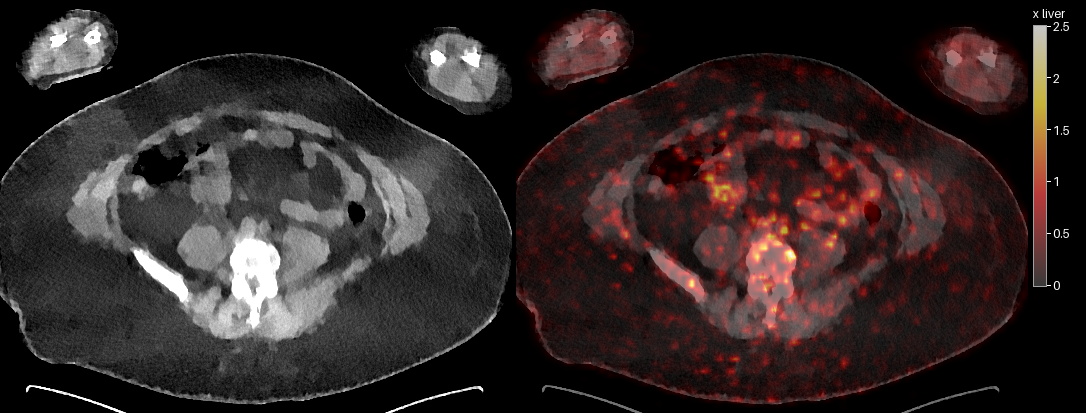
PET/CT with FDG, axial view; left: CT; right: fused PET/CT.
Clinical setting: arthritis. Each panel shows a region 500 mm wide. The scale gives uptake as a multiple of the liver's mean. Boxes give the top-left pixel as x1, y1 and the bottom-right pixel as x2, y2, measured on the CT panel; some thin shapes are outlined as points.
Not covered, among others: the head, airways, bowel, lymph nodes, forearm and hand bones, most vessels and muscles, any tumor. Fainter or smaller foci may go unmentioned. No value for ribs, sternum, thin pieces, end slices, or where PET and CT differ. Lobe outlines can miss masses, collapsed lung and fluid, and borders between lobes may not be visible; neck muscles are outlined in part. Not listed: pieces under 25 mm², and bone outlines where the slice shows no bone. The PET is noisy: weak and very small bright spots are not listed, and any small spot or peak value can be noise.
Lower abdomen, at the iliac crests.
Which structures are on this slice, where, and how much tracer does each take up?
| Structure | Location | Uptake |
|---|---|---|
| left common iliac artery | x1=258 y1=221 x2=270 y2=234 | - |
| right common iliac artery | x1=241 y1=217 x2=256 y2=231 | - |
| left common iliac vein | x1=243 y1=232 x2=253 y2=236 | - |
| right common iliac vein | x1=226 y1=230 x2=242 y2=242 | - |
| left deep back muscles | x1=263 y1=289 x2=330 y2=337 | mean uptake 0.3 times the liver's |
| right deep back muscles | x1=192 y1=289 x2=247 y2=336 | mean uptake 0.2 times the liver's |
| left psoas | x1=283 y1=230 x2=325 y2=274 | mean uptake 0.4 times the liver's |
| right psoas | x1=180 y1=227 x2=228 y2=269 | mean uptake 0.3 times the liver's |
| right ilium | outline 129,245 175,276 183,277 191,294 188,304 179,301 136,261 | mean uptake 0.6 times the liver's |
| vertebrae (parts of two levels) | x1=232 y1=239 x2=280 y2=275 and x1=229 y1=276 x2=243 y2=293 and x1=264 y1=276 x2=278 y2=294 and x1=235 y1=282 x2=249 y2=302 and x1=258 y1=282 x2=274 y2=302 and x1=250 y1=303 x2=257 y2=325 | mean uptake 1.1 times the liver's |